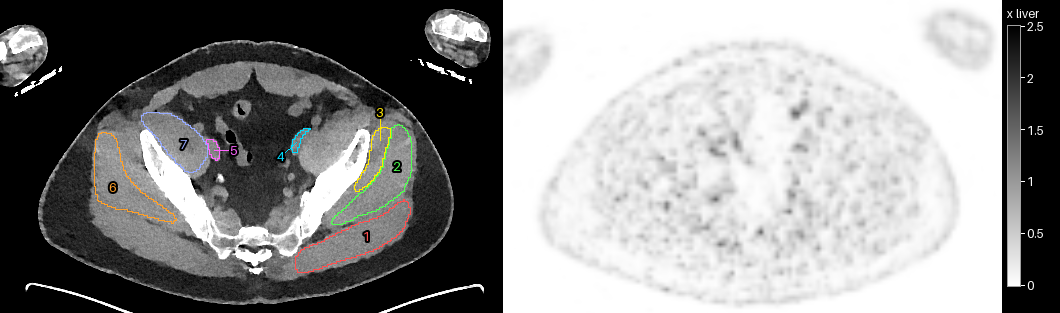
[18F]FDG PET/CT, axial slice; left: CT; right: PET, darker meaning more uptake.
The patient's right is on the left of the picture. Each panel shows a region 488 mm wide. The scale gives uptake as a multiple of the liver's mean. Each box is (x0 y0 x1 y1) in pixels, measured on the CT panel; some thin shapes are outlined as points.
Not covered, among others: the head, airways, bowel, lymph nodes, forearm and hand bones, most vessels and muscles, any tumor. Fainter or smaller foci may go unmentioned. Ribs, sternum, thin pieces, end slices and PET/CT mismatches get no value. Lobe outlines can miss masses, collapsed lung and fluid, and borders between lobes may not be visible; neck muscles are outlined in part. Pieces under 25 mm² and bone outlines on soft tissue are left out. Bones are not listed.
Pelvic level.
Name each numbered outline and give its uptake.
1: left gluteus maximus, mean uptake 0.2 times the liver's
2: left gluteus medius, mean uptake 0.3 times the liver's
3: left gluteus minimus, mean uptake 0.2 times the liver's
4: left iliac vein
5: right iliac vein
6: right gluteus medius, mean uptake 0.3 times the liver's
7: right iliopsoas, mean uptake 0.2 times the liver's
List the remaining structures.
Left iliac artery: (311 116 320 126)
Right iliac artery: (194 122 203 132)
Left deep back muscles: (271 258 280 268)
Right gluteus maximus: outline 97,201 184,241 207,247 216,259 216,271 213,274 191,271 129,248 101,226 95,211; mean uptake 0.2 times the liver's
Right gluteus minimus: outline 123,128 130,128 136,135 142,166 159,187 163,200 147,192 127,171 120,137; mean uptake 0.3 times the liver's
Left iliopsoas: (298 108 367 171); mean uptake 0.3 times the liver's